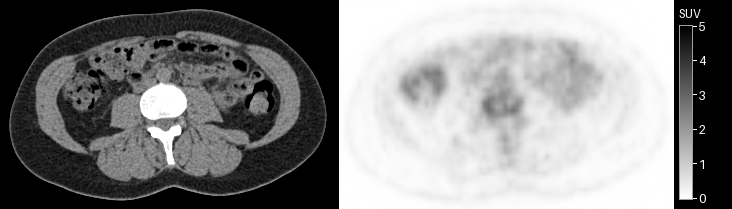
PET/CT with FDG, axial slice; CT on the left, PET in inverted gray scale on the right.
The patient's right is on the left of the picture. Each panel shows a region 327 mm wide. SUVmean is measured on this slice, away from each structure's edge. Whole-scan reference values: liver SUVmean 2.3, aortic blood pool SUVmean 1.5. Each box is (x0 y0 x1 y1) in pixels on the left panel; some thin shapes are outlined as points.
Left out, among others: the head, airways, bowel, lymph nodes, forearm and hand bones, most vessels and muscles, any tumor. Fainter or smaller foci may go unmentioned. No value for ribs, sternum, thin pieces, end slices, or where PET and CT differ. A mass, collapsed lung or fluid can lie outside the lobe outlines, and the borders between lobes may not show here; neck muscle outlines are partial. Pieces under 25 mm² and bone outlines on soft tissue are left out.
Abdominal level.
| Structure | Location | Uptake |
|---|---|---|
| aorta | (156 67 170 82) | - |
| left paraspinal muscles | (176 130 236 174) | mean SUV 0.5 |
| right paraspinal muscles | (100 138 164 179) | mean SUV 0.5 |
| left psoas muscle | (188 87 219 120) | mean SUV 0.5 |
| right psoas muscle | (111 93 139 128) | mean SUV 0.6 |
| vertebra | (140 84 185 118) and outline 177,126 179,134 173,136 170,147 173,163 168,163 165,146 158,137 151,135 150,129 167,132 | mean SUV 2.0 |